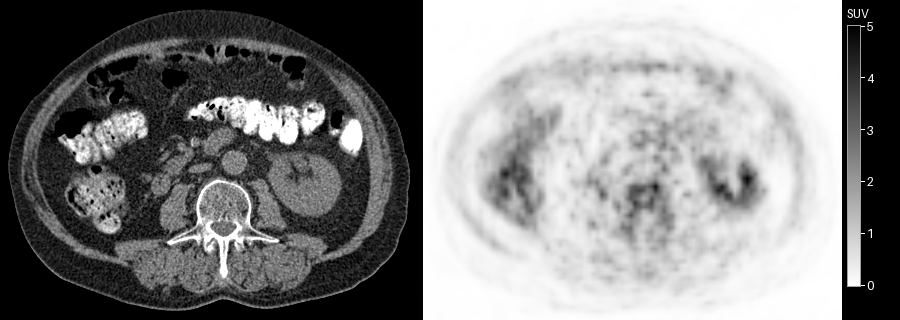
18F-FDG PET/CT, axial view; CT on the left, PET in inverted gray scale on the right.
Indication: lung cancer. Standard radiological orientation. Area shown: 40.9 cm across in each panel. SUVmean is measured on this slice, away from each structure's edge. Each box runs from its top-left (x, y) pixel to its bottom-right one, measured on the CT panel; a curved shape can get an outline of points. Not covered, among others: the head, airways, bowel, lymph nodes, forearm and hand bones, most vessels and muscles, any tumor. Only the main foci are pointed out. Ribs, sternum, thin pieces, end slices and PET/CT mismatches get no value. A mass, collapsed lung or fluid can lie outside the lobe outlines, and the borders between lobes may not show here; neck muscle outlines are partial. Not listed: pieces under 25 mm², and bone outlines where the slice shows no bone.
Abdomen.
On this slice:
Left kidney: (269, 156) to (340, 215)
Pancreas: (166, 156) to (187, 170)
Aorta: (221, 150) to (247, 173); SUVmean 1.6
Inferior vena cava: (189, 163) to (208, 172)
Left deep back muscles: (231, 243) to (304, 289); SUVmean 0.7
Right deep back muscles: (138, 245) to (217, 289); SUVmean 0.8
Left psoas: (255, 182) to (282, 227); SUVmean 0.9
Right psoas: (161, 185) to (187, 229); SUVmean 1.3
Vertebra: outline (214, 180) (240, 186) (250, 200) (248, 221) (251, 227) (277, 240) (255, 238) (249, 244) (245, 238) (240, 242) (229, 239) (225, 276) (220, 275) (220, 243) (216, 238) (205, 244) (203, 236) (199, 242) (194, 238) (168, 242) (197, 224) (198, 196) (204, 186); SUVmean 2.4
On PET there is increased uptake at (294, 186) to (300, 191) and (320, 175) to (327, 184), in or next to the left kidney (brightest of these: peak SUV 4.9 in this picture).